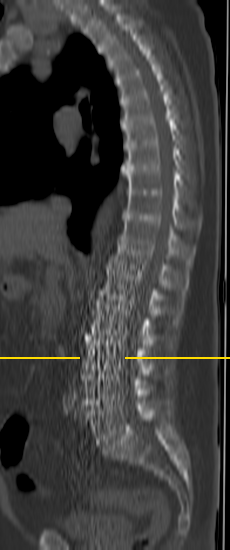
The yellow line on this side view shows where the following axial slice lies.
The line runs through the body of L3.
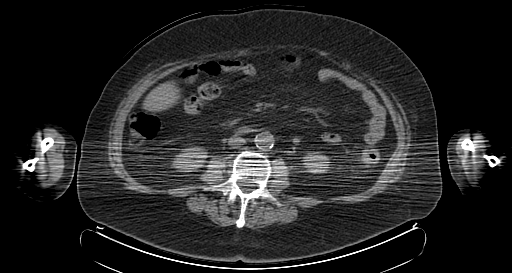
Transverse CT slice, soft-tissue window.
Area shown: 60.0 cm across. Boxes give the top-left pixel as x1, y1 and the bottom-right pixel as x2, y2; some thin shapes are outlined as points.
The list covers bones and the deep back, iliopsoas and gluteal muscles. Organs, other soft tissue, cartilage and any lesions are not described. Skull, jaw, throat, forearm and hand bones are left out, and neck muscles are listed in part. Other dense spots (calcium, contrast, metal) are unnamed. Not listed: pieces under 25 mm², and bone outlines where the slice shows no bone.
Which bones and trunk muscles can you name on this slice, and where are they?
L3 vertebra: outline 245,151 262,156 268,163 269,173 264,188 275,200 260,195 249,198 243,212 243,224 239,227 237,221 241,214 240,196 205,189 226,182 233,174 235,159. Left deep back muscles: x1=248 y1=203 x2=294 y2=228. The right deep back muscles are at x1=188 y1=195 x2=237 y2=224. The left psoas is at x1=270 y1=161 x2=287 y2=192. The right psoas is at x1=203 y1=156 x2=227 y2=183.